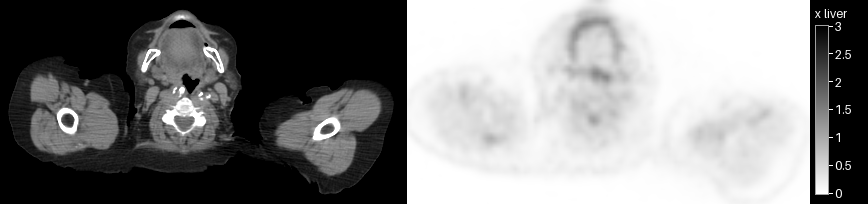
18F-FDG PET/CT, axial slice; left: CT; right: PET, darker meaning more uptake.
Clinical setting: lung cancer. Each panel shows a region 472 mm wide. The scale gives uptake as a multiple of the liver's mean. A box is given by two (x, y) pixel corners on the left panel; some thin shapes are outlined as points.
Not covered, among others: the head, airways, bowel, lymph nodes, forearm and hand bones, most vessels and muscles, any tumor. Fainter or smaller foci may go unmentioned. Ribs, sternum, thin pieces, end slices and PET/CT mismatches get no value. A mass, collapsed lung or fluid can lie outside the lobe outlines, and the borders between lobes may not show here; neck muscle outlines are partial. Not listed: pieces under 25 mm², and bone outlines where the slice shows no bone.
Level of the middle cervical spine.
Left humerus (313, 117)-(340, 140): mean uptake 0.4 times the liver's. Right humerus (57, 108)-(77, 133): mean uptake 0.4 times the liver's. The cervical vertebrae (parts of three levels) are at (178, 98)-(191, 105) and (162, 105)-(205, 125) and (170, 121)-(190, 134).